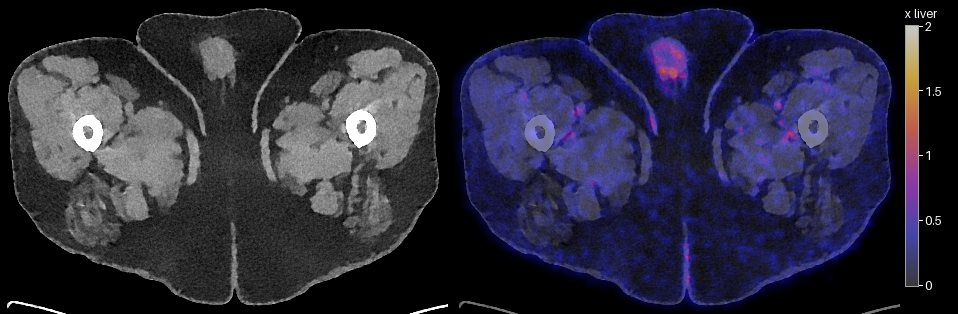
[18F]FDG PET/CT, transverse slice; left: CT; right: fused PET/CT.
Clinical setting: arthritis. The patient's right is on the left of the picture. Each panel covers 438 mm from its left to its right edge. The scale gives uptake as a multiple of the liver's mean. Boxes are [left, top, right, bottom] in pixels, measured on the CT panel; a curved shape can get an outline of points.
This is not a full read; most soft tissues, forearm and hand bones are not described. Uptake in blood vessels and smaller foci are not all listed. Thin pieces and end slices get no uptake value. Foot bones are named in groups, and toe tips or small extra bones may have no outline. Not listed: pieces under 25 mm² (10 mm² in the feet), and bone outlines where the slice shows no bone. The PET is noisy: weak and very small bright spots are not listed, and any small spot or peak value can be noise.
Thigh level.
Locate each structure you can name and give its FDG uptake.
| Structure | Location | Uptake |
|---|---|---|
| left femur | [346, 108, 375, 145] | mean uptake 0.1 times the liver's |
| right femur | [72, 112, 102, 150] | mean uptake 0.2 times the liver's |